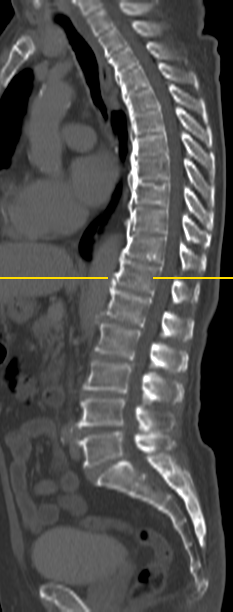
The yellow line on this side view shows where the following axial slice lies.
The line crosses the T12 vertebral body.
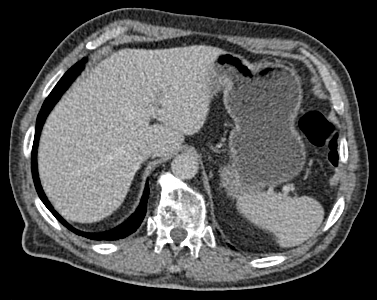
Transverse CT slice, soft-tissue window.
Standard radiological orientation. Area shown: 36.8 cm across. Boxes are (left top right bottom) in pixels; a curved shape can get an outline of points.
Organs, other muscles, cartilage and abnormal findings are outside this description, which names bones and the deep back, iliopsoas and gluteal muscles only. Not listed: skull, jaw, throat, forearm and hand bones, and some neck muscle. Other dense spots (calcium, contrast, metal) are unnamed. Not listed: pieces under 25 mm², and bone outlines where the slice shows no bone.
| Structure | Location |
|---|---|
| T12 vertebra | (154 176 204 257) |
| left 8th rib | (334 103 343 111) |
| left 9th rib | (341 140 347 162) |
| left 10th rib | (324 198 343 231) |
| left 11th rib | (250 257 283 266) |
| left 12th rib | (202 227 213 244) |
| right 8th rib | (42 72 61 97) |
| right 9th rib | (24 127 33 155) |
| right 10th rib | (36 200 59 229) |
| right 11th rib | (94 244 116 252) |
| right 12th rib | (148 219 155 232) |
| left deep back muscles | (182 250 246 279) |
| right deep back muscles | (110 241 169 271) |